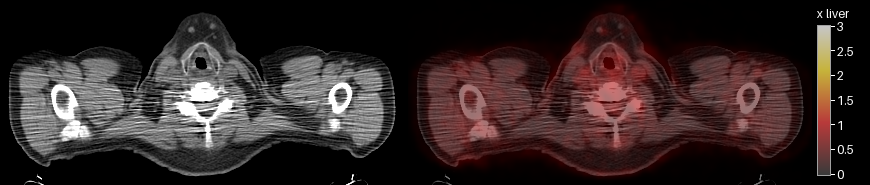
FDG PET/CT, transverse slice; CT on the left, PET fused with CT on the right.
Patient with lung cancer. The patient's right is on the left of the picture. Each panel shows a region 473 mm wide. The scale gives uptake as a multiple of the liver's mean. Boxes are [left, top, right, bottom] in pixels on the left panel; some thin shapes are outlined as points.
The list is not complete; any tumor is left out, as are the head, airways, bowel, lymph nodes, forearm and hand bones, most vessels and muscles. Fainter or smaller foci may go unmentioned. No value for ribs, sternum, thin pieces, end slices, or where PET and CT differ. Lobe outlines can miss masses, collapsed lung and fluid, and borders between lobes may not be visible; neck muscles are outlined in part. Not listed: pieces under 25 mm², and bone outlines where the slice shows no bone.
Lower neck.
[{"structure": "left deep back muscles (part)", "location": "[213, 118, 233, 141]", "uptake": "mean uptake 0.4 times the liver's"}, {"structure": "right deep back muscles (part)", "location": "[174, 119, 199, 143]", "uptake": "mean uptake 0.4 times the liver's"}, {"structure": "right clavicle", "location": "[80, 127, 87, 135]"}, {"structure": "left humerus", "location": "[329, 82, 351, 112]", "uptake": "mean uptake 0.3 times the liver's"}, {"structure": "right humerus", "location": "[51, 83, 76, 119]", "uptake": "mean uptake 0.4 times the liver's"}, {"structure": "left scapula", "location": "[332, 121, 337, 127]"}, {"structure": "right scapula", "location": "[63, 121, 80, 136]"}, {"structure": "cervical vertebrae (parts of two levels)", "location": "[184, 84, 225, 100] and [213, 100, 231, 116] and outline 175,103 188,103 199,116 204,119 211,118 208,122 209,146 207,146 206,141 206,124 199,121 193,114 177,108 and [222, 106, 230, 111] and [180, 109, 188, 114]", "uptake": "mean uptake 0.6 times the liver's"}]